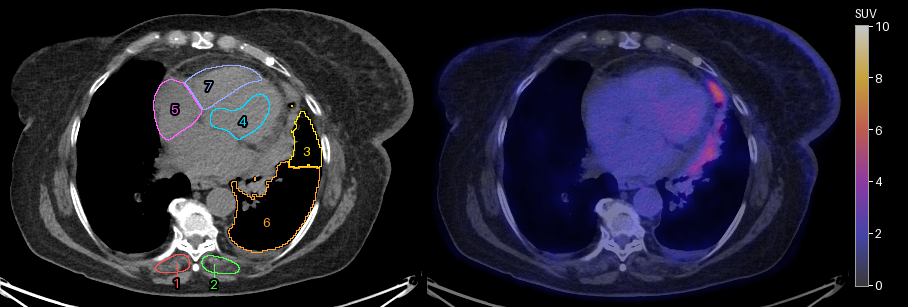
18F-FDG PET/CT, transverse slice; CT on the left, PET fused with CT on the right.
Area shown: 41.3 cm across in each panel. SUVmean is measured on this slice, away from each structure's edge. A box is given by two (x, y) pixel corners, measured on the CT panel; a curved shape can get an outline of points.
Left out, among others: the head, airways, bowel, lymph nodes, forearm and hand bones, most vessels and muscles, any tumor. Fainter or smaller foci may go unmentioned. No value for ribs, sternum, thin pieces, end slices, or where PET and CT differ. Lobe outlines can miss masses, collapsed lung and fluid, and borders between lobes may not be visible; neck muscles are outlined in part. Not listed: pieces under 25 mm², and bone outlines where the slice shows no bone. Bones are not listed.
Thoracic level.
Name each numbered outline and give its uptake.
1: right deep back muscles, SUVmean 0.9
2: left deep back muscles, SUVmean 0.8
3: left upper lobe, SUVmean 1.2
4: left ventricle, SUVmean 2.5
5: right atrium, SUVmean 1.8
6: left lower lobe, SUVmean 0.7
7: right ventricle, SUVmean 1.9
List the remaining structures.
Right lower lobe: (77, 125)-(190, 252); SUVmean 0.7
Right middle lobe: (82, 62)-(161, 146); SUVmean 0.5
Myocardium: outline (262, 80) (279, 94) (281, 111) (273, 132) (260, 144) (249, 145) (241, 139) (265, 121) (270, 109) (267, 96) (256, 93) (235, 109) (213, 106) (239, 88); SUVmean 2.2
Left atrium: (168, 128)-(238, 175); SUVmean 2.1
Aorta: (206, 187)-(235, 216); SUVmean 2.1
There is a focus of increased uptake in the chest, left of the midline (peak SUV 5.5 in this picture), at (283, 82)-(296, 102). A focus of increased uptake lies in the chest, left of the midline, next to the left lower lobe, at (277, 146)-(286, 158); peak SUV 4.9 in this picture.